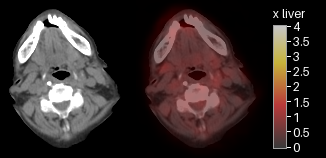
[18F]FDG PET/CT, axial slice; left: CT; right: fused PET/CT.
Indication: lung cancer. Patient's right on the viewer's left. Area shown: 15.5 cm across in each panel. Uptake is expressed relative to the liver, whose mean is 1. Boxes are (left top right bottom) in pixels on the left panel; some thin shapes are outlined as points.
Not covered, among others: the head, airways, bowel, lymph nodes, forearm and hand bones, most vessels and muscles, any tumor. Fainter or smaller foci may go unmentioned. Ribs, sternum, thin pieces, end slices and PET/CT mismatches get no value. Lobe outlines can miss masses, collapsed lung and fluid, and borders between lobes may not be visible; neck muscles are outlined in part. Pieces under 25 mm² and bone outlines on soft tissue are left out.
Level of the middle cervical spine.
On this slice:
- Cervical vertebrae (parts of two levels): (49 84 71 99) and (41 92 82 120)